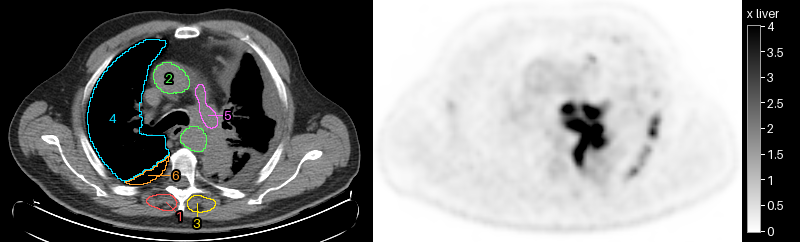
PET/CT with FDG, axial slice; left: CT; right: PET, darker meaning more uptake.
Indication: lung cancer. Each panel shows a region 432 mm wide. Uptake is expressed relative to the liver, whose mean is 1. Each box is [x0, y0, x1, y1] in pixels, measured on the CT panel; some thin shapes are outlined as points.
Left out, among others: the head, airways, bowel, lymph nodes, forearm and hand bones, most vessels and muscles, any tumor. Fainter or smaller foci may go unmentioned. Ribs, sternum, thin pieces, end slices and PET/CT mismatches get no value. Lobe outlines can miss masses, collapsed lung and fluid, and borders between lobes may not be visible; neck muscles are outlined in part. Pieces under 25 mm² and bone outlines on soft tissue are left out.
Thoracic level.
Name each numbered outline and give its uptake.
1: right deep back muscles, mean uptake 0.4 times the liver's
2: aorta, mean uptake 0.8 times the liver's
3: left deep back muscles, mean uptake 0.4 times the liver's
4: right upper lobe, mean uptake 0.3 times the liver's
5: pulmonary artery
6: right lower lobe
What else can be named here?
Left scapula: outline 313,150 319,151 320,155 314,159 304,160 292,179 282,186 268,191 259,203 249,203 250,200 257,199 268,189 277,187 289,179 295,173 303,157
Right scapula: outline 44,135 55,136 69,165 106,195 97,194 97,190 91,184 77,175 66,164 59,148 43,139 42,136
Sternum: [175, 27, 198, 38]
Vertebrae (parts of two levels): [178, 149, 193, 157] and outline 176,153 194,159 193,186 207,193 192,192 180,202 166,189 171,186 186,190 192,186 183,174 171,179 171,157 and [179, 203, 183, 211]
Right ribs: outline 109,58 106,66 84,98 84,91 87,84 and outline 84,137 101,164 104,175 101,175 90,161 82,143 and [115, 186, 135, 194]
Left ribs: outline 246,38 262,52 272,65 283,85 285,102 281,98 264,60 and outline 278,149 280,152 274,166 267,176 258,182 261,171 and [219, 188, 243, 197]
Increased uptake in the chest, left of the midline, next to the aorta covers [185, 101, 237, 173] (peak over 4 x liver, where the scale ends). Focal uptake in the chest, left of the midline, at [274, 115, 287, 138]: peak uptake 3.9 times the liver's mean. A focus of increased uptake lies in the chest, left of the midline, next to a left rib, at [255, 167, 264, 176]; peak uptake 2.4 times the liver's mean. Focal uptake in the chest, left of the midline, next to a left rib, at [268, 147, 276, 162]: peak uptake 1.7 times the liver's mean.